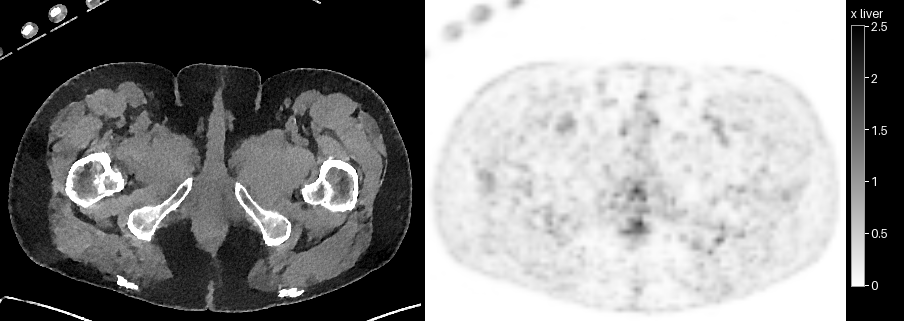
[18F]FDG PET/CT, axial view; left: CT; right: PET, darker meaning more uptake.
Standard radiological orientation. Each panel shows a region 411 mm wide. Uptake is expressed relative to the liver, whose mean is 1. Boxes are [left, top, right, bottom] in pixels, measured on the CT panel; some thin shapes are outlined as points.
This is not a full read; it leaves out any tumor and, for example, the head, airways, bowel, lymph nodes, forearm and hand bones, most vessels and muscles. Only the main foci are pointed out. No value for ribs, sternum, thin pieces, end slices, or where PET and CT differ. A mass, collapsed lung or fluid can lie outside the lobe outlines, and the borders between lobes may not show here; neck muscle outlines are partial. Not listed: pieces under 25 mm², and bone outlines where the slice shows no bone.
Pelvic level.
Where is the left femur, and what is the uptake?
At [302, 159, 358, 211]; mean uptake 0.4 times the liver's.
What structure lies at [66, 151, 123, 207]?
Right femur, mean uptake 0.3 times the liver's.
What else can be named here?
Right inferior pubic (ischiopubic) ramus and ischium: outline 189,178 191,184 182,201 159,221 148,240 138,239 127,225 129,215 135,209 152,208 165,202; mean uptake 0.4 times the liver's
Left inferior pubic (ischiopubic) ramus and ischium: outline 236,183 246,189 259,208 289,221 288,239 278,245 266,244 261,229 236,199; mean uptake 0.4 times the liver's
Right gluteus maximus: [51, 206, 168, 279]; mean uptake 0.3 times the liver's
Left gluteus maximus: [251, 220, 368, 289]; mean uptake 0.3 times the liver's